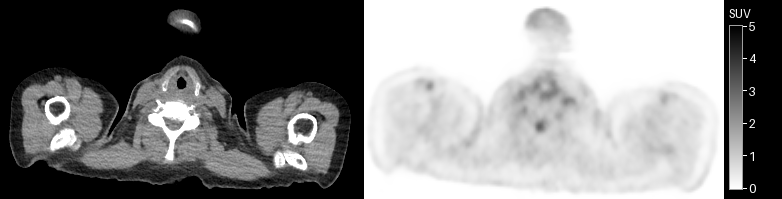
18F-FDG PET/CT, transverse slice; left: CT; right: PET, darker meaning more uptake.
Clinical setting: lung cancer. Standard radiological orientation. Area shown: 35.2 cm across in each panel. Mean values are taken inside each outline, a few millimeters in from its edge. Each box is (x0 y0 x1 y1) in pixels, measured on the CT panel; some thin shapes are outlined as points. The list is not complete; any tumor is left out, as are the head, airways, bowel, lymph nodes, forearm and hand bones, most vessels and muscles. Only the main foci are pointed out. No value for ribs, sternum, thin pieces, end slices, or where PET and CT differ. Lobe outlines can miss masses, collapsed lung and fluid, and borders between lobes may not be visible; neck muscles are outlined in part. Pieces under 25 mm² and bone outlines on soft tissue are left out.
Level of the lower cervical spine.
Anatomy and uptake:
- Left deep back muscles (part): (177 137 200 159); SUVmean 0.9
- Right deep back muscles (part): (143 134 164 155); SUVmean 1.1
- Left clavicle: (274 153 284 165)
- Left humerus: (288 113 316 147); SUVmean 0.8
- Right humerus: (45 96 69 124); SUVmean 0.7
- Left scapula: (284 147 306 169); SUVmean 0.8
- Right scapula: (51 128 74 149)
- Cervical vertebrae (parts of two levels): (153 101 193 118) and (149 114 162 121) and (165 116 198 158) and (153 121 166 129) and (181 125 196 131); SUVmean 1.1